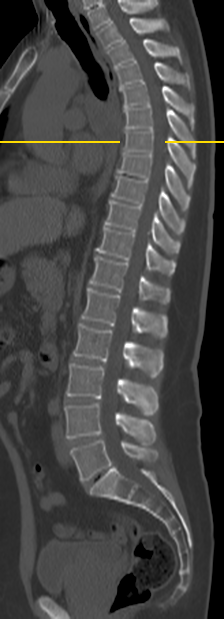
Sagittal CT along the spine; the yellow line, broken over the vertebra, marks the level of the next picture.
The slice is at T7.
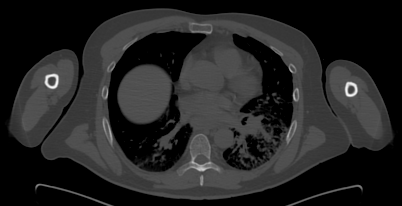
Axial CT, bone window.
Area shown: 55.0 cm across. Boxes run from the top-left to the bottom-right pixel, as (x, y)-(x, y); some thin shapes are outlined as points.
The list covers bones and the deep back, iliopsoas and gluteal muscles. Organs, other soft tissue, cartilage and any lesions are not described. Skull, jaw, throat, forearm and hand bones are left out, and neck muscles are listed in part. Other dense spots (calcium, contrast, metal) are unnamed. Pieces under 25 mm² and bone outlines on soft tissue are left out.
On this slice:
Part of T6: (199, 175)-(203, 184)
T7 vertebra: outline (197, 134) (205, 135) (209, 144) (209, 158) (199, 153) (193, 161) (199, 165) (212, 162) (221, 168) (221, 172) (212, 167) (203, 171) (190, 167) (182, 174) (178, 173) (181, 166) (192, 160) (190, 145)
Left 4th rib: (271, 47)-(282, 54)
Left 5th rib: (288, 64)-(295, 72)
Left 6th rib: (293, 88)-(298, 100)
Left 7th rib: (286, 120)-(296, 143)
Right 4th rib: (123, 38)-(136, 49)
Right 5th rib: (107, 61)-(114, 71)
Right 6th rib: (102, 86)-(107, 98)
Right 7th rib: (103, 117)-(112, 145)
Sternum: (190, 23)-(211, 33)
Left humerus: (344, 81)-(357, 97)
Right humerus: (44, 73)-(59, 89)
Left deep back muscles: (205, 171)-(236, 186)
Right deep back muscles: (168, 169)-(197, 185)